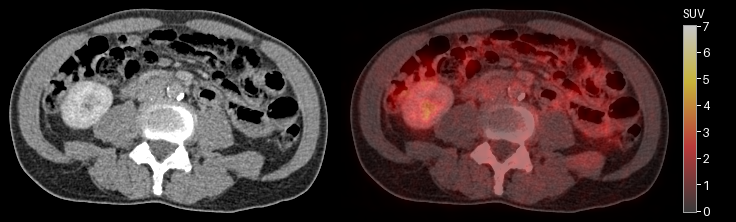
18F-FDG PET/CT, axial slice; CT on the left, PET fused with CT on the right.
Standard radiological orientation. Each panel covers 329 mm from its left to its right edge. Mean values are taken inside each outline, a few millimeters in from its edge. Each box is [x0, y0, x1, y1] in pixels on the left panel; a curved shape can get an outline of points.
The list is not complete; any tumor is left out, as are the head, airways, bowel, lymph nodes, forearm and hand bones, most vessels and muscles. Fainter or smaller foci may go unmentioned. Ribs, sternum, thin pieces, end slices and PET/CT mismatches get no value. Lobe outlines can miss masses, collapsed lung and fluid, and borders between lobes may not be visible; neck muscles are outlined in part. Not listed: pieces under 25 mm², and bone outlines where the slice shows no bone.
The slice passes through the abdomen.
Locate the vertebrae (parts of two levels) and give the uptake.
Outline 173,106 185,109 192,116 192,131 182,140 190,170 182,167 176,153 178,142 145,135 145,129 176,127 and [130, 142, 147, 161] and outline 145,151 149,151 160,165 174,154 178,157 179,167 166,168 162,173 159,193 154,192 153,168 147,162 139,162; SUVmean about 1.5.
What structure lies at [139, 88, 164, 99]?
Inferior vena cava.
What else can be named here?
Right deep back muscles: [91, 157, 150, 195]; SUVmean about 0.7
Aorta: [166, 83, 182, 98]
Right kidney: [62, 82, 112, 127]; SUVmean about 2.3
Left deep back muscles: [166, 160, 229, 201]; SUVmean about 0.8
Right psoas: [94, 102, 135, 141]; SUVmean about 0.7
Left psoas: [199, 109, 232, 148]; SUVmean about 0.8